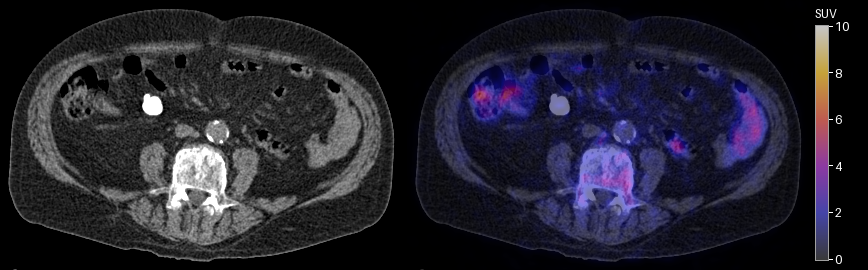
18F-FDG PET/CT, axial view; left: CT; right: fused PET/CT.
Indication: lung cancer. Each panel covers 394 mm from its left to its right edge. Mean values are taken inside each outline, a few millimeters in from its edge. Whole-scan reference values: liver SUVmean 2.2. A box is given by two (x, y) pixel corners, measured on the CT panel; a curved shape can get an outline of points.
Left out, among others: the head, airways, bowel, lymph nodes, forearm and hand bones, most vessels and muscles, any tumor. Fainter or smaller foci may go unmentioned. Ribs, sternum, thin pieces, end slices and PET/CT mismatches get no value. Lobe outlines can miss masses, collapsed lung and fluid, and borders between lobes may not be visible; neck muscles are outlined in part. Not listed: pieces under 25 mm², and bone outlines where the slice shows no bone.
Abdomen.
| Structure | Location | Uptake |
|---|---|---|
| aorta | (206, 120)-(228, 140) | mean SUV 1.4, below the liver |
| IVC | (175, 124)-(192, 137) | - |
| left paraspinal muscles | (198, 208)-(257, 242) | mean SUV 0.9 |
| right paraspinal muscles | (129, 200)-(188, 237) | mean SUV 0.8 |
| left psoas muscle | (233, 149)-(257, 194) | mean SUV 1.1 |
| right psoas muscle | (141, 143)-(165, 182) | mean SUV 1.0 |
| vertebrae (parts of two levels) | (151, 148)-(238, 213) and (174, 202)-(179, 207) and (205, 206)-(212, 213) | mean SUV 2.5 |
Further areas of uptake in the abdomen or pelvis: (94, 87)-(109, 100), (68, 89)-(81, 100), (346, 128)-(351, 135) and (268, 143)-(273, 148); highest among them: SUV up to 5.6 here.